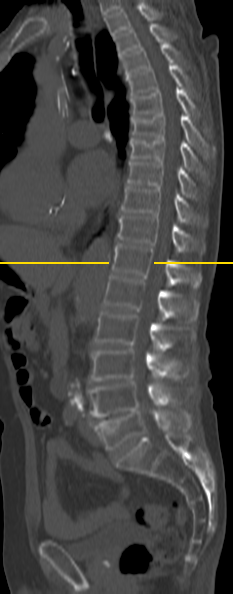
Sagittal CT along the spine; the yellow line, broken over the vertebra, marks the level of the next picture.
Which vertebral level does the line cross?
Level: T12.
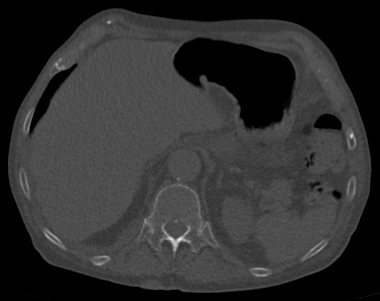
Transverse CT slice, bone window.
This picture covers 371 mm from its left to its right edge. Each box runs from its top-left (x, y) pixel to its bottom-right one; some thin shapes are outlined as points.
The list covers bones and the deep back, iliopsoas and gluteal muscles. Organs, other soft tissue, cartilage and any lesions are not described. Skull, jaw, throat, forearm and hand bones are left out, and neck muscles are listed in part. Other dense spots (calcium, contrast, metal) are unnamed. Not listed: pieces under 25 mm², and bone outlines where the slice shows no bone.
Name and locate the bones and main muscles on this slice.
Labeled structures:
T12 vertebra: (147, 184) to (203, 251)
Left 8th rib: (348, 128) to (356, 149)
Left 9th rib: (346, 178) to (354, 200)
Left 10th rib: (301, 241) to (327, 261)
Left 11th rib: (249, 267) to (270, 275)
Left 12th rib: (203, 223) to (218, 246)
Right 7th rib: (49, 58) to (65, 75)
Right 8th rib: (23, 110) to (33, 134)
Right 9th rib: (20, 170) to (29, 198)
Right 10th rib: (44, 229) to (65, 249)
Right 11th rib: (91, 255) to (109, 264)
Left deep back muscles: (178, 252) to (240, 280)
Right deep back muscles: (115, 247) to (168, 274)